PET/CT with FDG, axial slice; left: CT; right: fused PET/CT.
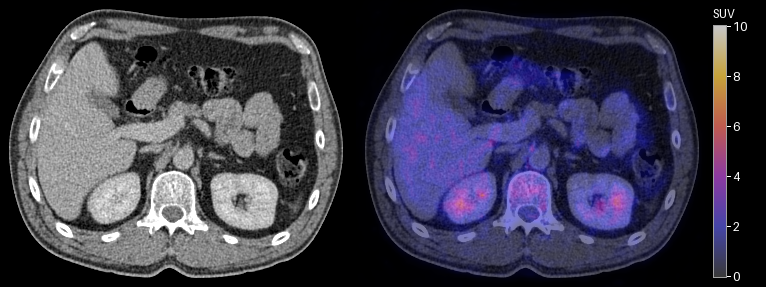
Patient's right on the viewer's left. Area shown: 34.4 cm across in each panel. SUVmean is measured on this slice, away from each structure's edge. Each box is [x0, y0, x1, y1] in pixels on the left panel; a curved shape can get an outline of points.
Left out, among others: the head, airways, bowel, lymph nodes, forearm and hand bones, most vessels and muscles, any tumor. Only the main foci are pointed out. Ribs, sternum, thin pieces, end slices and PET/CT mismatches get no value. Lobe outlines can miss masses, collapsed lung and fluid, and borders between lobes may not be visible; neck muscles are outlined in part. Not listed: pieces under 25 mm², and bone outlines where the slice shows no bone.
Abdomen.
The left adrenal gland is at [208, 153, 223, 159]. Gallbladder [87, 90, 118, 116]: SUVmean about 0.7. Left kidney [210, 173, 277, 229]: SUVmean about 2.3. The right kidney is at [87, 173, 140, 222], SUVmean about 3.0. Liver, [38, 42, 137, 219], SUVmean about 1.9. Pancreas, [167, 100, 201, 118], SUVmean about 0.9. The stomach is at [133, 77, 166, 104], SUVmean about 1.4. The aorta is at [173, 148, 194, 169], SUVmean about 1.3. Inferior vena cava at [141, 145, 161, 152]. Portal and splenic vein [116, 117, 184, 141] and [193, 119, 209, 135]: SUVmean about 1.7. The left deep back muscles are at [176, 233, 251, 264], SUVmean about 0.6. Right deep back muscles, [99, 230, 164, 261], SUVmean about 0.7. The vertebra is at [138, 171, 207, 233], SUVmean about 2.7. The right ribs are at [45, 65, 58, 89] and [30, 116, 40, 138] and [28, 177, 38, 199] and [56, 222, 72, 236] and [102, 233, 117, 241]. The left ribs are at [309, 82, 318, 109] and [316, 130, 323, 147] and [310, 190, 318, 207] and [273, 231, 289, 244] and [224, 236, 237, 242].
On PET there is increased uptake at [256, 195, 265, 208], in or next to the left kidney (peak SUV 5.0 in this picture). On PET there is increased uptake at [98, 197, 114, 211] and [123, 192, 129, 197], in or next to the right kidney (brightest of these: peak SUV 5.4 in this picture).